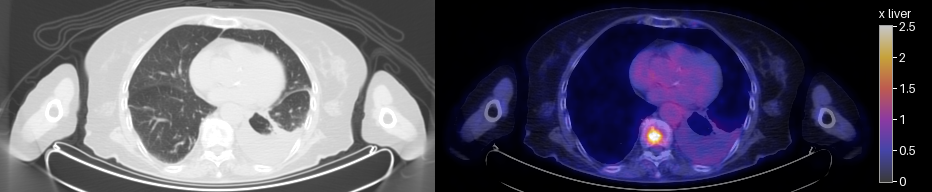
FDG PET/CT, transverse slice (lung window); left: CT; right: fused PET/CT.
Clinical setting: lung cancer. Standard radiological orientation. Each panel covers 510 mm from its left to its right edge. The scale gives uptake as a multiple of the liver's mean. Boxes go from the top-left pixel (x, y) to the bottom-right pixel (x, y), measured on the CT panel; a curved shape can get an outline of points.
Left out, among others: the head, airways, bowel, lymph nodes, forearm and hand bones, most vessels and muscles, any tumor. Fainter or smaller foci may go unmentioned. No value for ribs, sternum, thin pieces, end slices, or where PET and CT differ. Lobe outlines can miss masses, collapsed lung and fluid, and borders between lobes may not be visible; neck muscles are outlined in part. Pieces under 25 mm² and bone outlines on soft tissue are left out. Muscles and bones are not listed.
Thoracic level.
Left lower lobe, (268, 90) to (309, 132) and (249, 113) to (273, 135), mean uptake 0.4 times the liver's. Right lower lobe (128, 85) to (216, 162): mean uptake 0.3 times the liver's. Right middle lobe, (128, 35) to (204, 94), mean uptake 0.2 times the liver's. Left upper lobe outline (227, 29) (272, 31) (299, 58) (307, 72) (310, 88) (295, 90) (278, 98) (286, 84) (281, 61) (258, 44) (222, 37): mean uptake 0.2 times the liver's. Right upper lobe (164, 25) to (221, 46): mean uptake 0.2 times the liver's. Myocardium at (240, 55) to (282, 103). Left atrium (210, 83) to (255, 103): mean uptake 0.8 times the liver's. Right atrium, (189, 51) to (212, 89), mean uptake 0.8 times the liver's. The left ventricle is at (236, 65) to (270, 97). Right ventricle (227, 44) to (255, 66): mean uptake 0.7 times the liver's. Aorta (220, 103) to (242, 124) and (211, 59) to (230, 78): mean uptake 0.8 times the liver's.
There is a focus of increased uptake in the spine (peak above 2.5 times the liver's mean, the top of the scale), at (209, 131) to (221, 141).